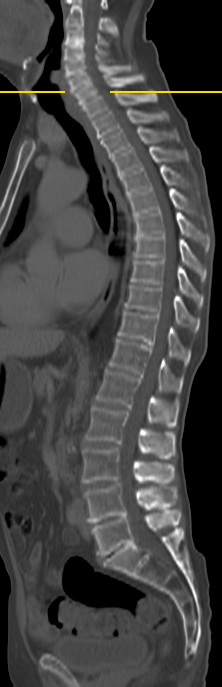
The yellow line on this side view shows where the following axial slice lies.
The slice is at C7.
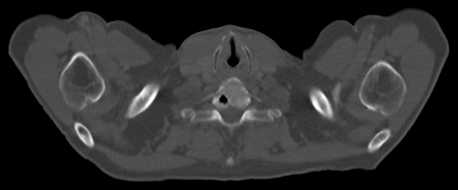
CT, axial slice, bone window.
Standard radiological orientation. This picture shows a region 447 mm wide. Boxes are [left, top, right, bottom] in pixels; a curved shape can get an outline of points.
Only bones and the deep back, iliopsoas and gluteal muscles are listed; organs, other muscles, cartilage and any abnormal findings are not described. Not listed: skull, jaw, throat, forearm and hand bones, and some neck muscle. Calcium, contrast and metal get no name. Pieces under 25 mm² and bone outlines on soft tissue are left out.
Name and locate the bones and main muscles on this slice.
Labeled structures:
- Part of C6: [227, 78, 240, 82]
- C7: [203, 81, 249, 106]
- Part of T1: [229, 109, 272, 126] and [190, 109, 225, 123]
- Right rib 1: [181, 109, 192, 117]
- Left clavicle: [311, 89, 337, 121]
- Right clavicle: [122, 84, 157, 118]
- Left humerus: [358, 60, 405, 115]
- Right humerus: [59, 50, 105, 109]
- Left scapula: [368, 128, 391, 151] and [332, 86, 339, 115]
- Right scapula: [73, 121, 93, 146]
- Left paraspinal muscles: [238, 124, 269, 155]
- Right paraspinal muscles: [192, 124, 223, 155]